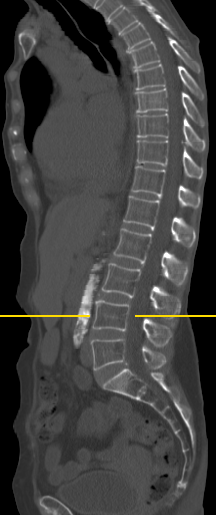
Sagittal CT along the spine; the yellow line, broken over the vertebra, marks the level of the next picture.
The line runs through the body of L4.
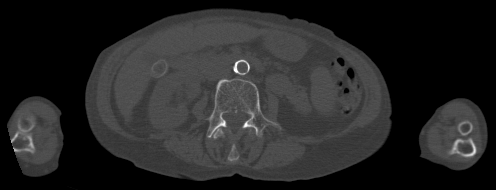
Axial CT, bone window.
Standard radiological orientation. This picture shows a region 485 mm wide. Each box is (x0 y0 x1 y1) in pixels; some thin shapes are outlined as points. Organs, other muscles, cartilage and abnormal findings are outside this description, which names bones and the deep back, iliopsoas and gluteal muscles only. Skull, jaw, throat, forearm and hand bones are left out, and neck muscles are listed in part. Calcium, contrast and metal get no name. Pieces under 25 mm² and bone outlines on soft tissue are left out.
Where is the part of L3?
At (228 144 239 161) and (214 128 223 138).
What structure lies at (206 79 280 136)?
L4 vertebra.
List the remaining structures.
Left psoas: (266 93 277 116)
Left deep back muscles: (243 133 299 167)
Right psoas: (194 93 207 116)
Right deep back muscles: (167 134 225 166)